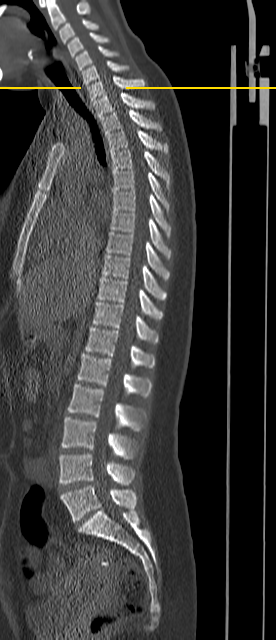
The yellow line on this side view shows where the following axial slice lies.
The line runs through the body of C7.
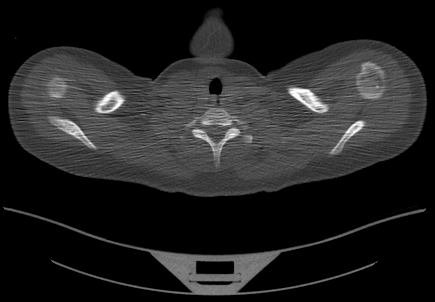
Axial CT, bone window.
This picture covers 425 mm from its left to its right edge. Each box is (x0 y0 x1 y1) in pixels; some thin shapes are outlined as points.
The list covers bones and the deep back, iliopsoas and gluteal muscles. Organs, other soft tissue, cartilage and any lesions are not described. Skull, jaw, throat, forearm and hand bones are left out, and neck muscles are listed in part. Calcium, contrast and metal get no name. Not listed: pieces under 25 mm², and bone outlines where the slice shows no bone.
Labeled structures:
C7 vertebra: (185 108 247 128) and outline 231,128 238,129 239,135 227,139 221,146 218,165 216,165 210,143 194,136 193,129 196,131 201,129 214,143 218,143
Part of T1: (243 136 252 142)
Left clavicle: (287 86 335 113)
Right clavicle: (83 91 125 113)
Left humerus: (355 62 386 102)
Right humerus: (45 71 71 104)
Left scapula: outline 360,119 369,121 337,152 330,153 344,131 and (335 96 351 108)
Right scapula: outline 71,95 73,102 63,106 61,113 80,128 95,148 62,130 49,118 52,105 65,103
Left deep back muscles (part): (222 140 249 167)
Right deep back muscles (part): (182 140 209 167)